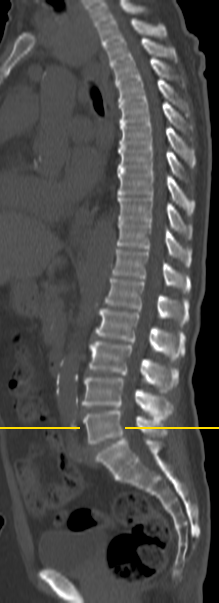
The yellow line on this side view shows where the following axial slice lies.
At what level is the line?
The line crosses the L5 vertebral body.
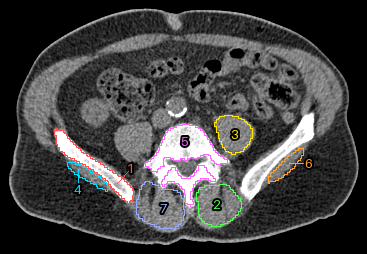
Transverse CT slice, soft-tissue window.
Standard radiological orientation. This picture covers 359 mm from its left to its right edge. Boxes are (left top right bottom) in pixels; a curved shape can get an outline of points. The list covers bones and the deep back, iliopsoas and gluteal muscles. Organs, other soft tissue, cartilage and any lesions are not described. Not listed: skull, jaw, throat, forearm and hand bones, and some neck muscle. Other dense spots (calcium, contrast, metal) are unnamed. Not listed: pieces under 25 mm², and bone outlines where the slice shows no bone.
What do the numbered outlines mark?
1: right ilium
2: left deep back muscles
3: left psoas
4: right gluteus medius
5: L5 vertebra
6: left gluteus medius
7: right deep back muscles
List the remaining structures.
Left ilium: outline 311,112 314,113 312,138 282,157 248,200 241,192 242,179 248,170 275,152 293,134 305,113
Right psoas: (114 122 153 160)